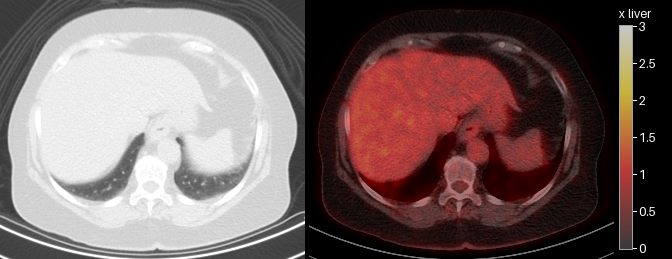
PET/CT with FDG, transverse slice (lung window); left: CT; right: fused PET/CT.
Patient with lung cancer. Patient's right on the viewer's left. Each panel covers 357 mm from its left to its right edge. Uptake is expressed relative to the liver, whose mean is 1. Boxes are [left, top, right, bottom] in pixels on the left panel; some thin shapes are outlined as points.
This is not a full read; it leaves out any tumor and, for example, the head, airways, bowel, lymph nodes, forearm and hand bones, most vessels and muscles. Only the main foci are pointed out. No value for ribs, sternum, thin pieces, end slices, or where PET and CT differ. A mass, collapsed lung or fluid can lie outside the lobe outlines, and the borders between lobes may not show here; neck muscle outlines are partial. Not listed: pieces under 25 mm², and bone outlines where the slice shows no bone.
Level of the lung bases and upper abdomen.
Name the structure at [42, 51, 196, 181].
Liver, here 1.0 times the whole liver's mean.
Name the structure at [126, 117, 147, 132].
IVC, about 1.0 x liver.
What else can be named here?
Right ribs: [36, 111, 40, 136] and [52, 181, 83, 207] and [106, 197, 121, 205]
Lower lobe of the right lung: outline 140,133 143,133 144,141 125,188 112,198 101,202 84,199 71,194 58,184 56,180 84,183 105,176 116,166 131,141; about 0.3 x liver
Left paraspinal muscles: [153, 203, 200, 223]; about 0.3 x liver
Aorta: [157, 139, 179, 163]; about 0.8 x liver
Vertebrae (parts of two levels): [130, 157, 171, 204] and [148, 202, 152, 210]; about 0.5 x liver
Lower lobe of the left lung: outline 176,137 181,137 190,167 198,172 211,175 227,172 245,162 252,151 251,159 235,186 225,192 197,200 185,195 176,185 174,174 181,163 181,150; about 0.3 x liver
Left ribs: [244, 74, 257, 96] and [255, 127, 261, 150] and [212, 184, 242, 206] and [178, 195, 194, 203]
Spleen: [186, 128, 233, 170]; about 0.6 x liver
Stomach with its contents: [168, 81, 205, 130]; about 0.8 x liver
Right paraspinal muscles: [100, 203, 145, 224]; about 0.3 x liver